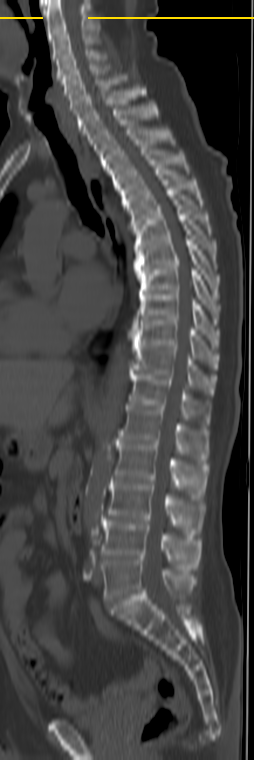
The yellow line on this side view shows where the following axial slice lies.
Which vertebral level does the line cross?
The line crosses the C2 vertebral body.
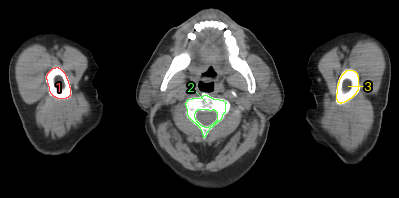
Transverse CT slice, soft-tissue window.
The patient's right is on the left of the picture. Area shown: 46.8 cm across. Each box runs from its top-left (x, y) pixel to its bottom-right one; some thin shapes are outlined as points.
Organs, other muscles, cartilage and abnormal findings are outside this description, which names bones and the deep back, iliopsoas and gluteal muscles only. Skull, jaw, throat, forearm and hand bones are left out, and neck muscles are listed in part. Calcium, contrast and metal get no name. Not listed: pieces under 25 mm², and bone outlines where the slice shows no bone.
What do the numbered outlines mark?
1: right humerus
2: C2 vertebra
3: left humerus
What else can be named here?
Part of C1: (226, 102) to (228, 110)